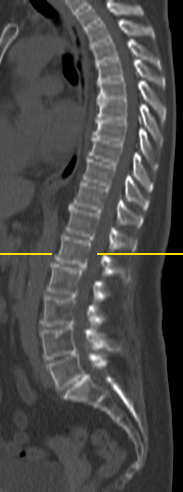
Sagittal CT along the spine; the yellow line, broken over the vertebra, marks the level of the next picture.
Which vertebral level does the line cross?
The line crosses the L1 vertebral body.
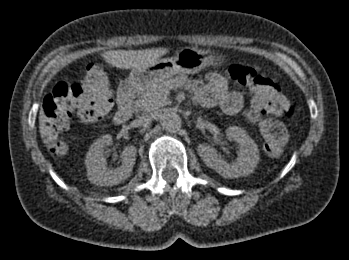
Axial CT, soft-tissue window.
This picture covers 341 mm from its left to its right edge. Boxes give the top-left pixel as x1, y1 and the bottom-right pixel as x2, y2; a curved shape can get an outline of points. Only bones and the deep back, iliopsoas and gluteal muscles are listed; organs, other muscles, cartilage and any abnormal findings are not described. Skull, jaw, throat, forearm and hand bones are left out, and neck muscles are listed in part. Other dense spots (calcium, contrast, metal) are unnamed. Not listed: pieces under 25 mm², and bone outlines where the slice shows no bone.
On this slice:
L1: x1=135 y1=136 x2=206 y2=193
Left rib 10: x1=309 y1=100 x2=316 y2=116
Left rib 11: x1=281 y1=154 x2=296 y2=176
Left rib 12: x1=217 y1=188 x2=242 y2=195
Right rib 10: x1=29 y1=103 x2=37 y2=122
Right rib 11: x1=50 y1=170 x2=65 y2=187
Right rib 12: x1=104 y1=196 x2=124 y2=201
Left paraspinal muscles: x1=180 y1=190 x2=245 y2=224
Right paraspinal muscles: x1=93 y1=196 x2=168 y2=229
Left psoas muscle: x1=193 y1=157 x2=197 y2=165
Right psoas muscle: x1=140 y1=162 x2=145 y2=172